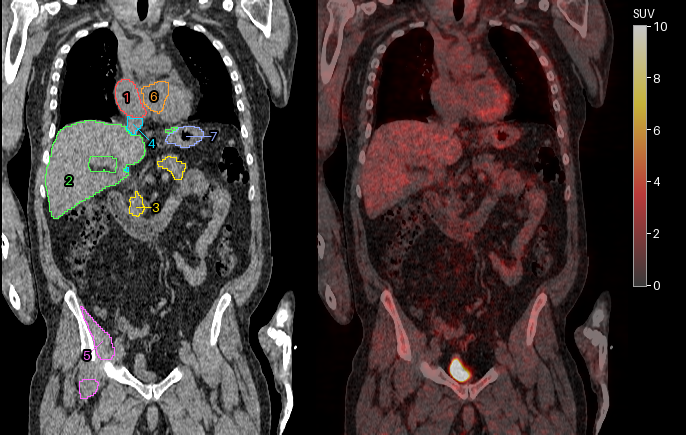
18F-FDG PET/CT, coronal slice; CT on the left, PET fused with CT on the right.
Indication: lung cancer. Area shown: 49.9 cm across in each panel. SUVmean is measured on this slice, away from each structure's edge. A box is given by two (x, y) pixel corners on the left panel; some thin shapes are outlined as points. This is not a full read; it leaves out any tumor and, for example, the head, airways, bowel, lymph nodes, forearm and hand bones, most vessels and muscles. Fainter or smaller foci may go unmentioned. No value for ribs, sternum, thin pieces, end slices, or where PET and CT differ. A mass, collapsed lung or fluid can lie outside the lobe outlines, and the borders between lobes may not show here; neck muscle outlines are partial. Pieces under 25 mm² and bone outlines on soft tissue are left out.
The plane lies in the middle of the trunk.
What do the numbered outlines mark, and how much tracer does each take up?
1: right atrium, SUVmean 1.2
2: liver, SUVmean 1.8
3: pancreas, SUVmean 1.4
4: inferior vena cava, SUVmean 1.3
5: right iliopsoas, SUVmean 0.8
6: left atrium, SUVmean 1.5
7: stomach, SUVmean 1.7
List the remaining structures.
Urinary bladder: (134, 360)-(156, 381); peak above SUV 10, the top of the scale
Left lower lobe: (195, 109)-(239, 128) and (188, 118)-(193, 119); SUVmean 0.1
Right lower lobe: (60, 111)-(109, 126)
Right middle lobe: (61, 75)-(115, 115); SUVmean 0.4
Left upper lobe: (172, 26)-(231, 113); SUVmean 0.3
Right upper lobe: (65, 28)-(116, 76); SUVmean 0.5
Left thyroid lobe: (146, 0)-(159, 21); SUVmean 1.7
Right thyroid lobe: (125, 0)-(138, 23); SUVmean 0.9
Myocardium: outline (171, 77) (175, 77) (182, 82) (192, 96) (189, 115) (178, 121) (164, 121) (159, 117) (173, 116) (183, 108) (183, 96) (172, 83) (169, 83) (168, 81); SUVmean 2.4
Left ventricle: (160, 84)-(182, 115); SUVmean 2.0
Aorta: (131, 41)-(154, 76); SUVmean 1.4
Left external iliac artery: (180, 339)-(189, 348)
Right external iliac artery: (115, 336)-(121, 344)
Left external iliac or femoral vein: (178, 347)-(187, 363); SUVmean 0.7
Right external iliac or femoral vein: (115, 343)-(123, 359); SUVmean 0.8
Portal and splenic vein: (90, 157)-(115, 168) and (162, 172)-(168, 179); SUVmean 1.4
Pulmonary artery: (146, 54)-(170, 72); SUVmean 1.3
Left gluteus medius: (227, 321)-(238, 348); SUVmean 0.7
Right gluteus medius: (53, 317)-(68, 357); SUVmean 1.1
Left gluteus minimus: (219, 315)-(231, 351); SUVmean 0.8
Right gluteus minimus: (68, 311)-(79, 355); SUVmean 1.0
Left iliopsoas: (190, 298)-(221, 387); SUVmean 0.8
Left ilium: outline (224, 292) (228, 292) (229, 301) (220, 315) (217, 338) (215, 339) (215, 344) (211, 346) (210, 336) (214, 319) (216, 318) (216, 306); SUVmean 2.1
Left pubic bone: outline (174, 367) (181, 371) (181, 378) (173, 381) (158, 398) (155, 398) (153, 393) (154, 384) (163, 381); SUVmean 1.6
Right ilium: outline (68, 289) (74, 292) (76, 303) (91, 337) (95, 361) (88, 359) (82, 353) (79, 322) (65, 301) (65, 292); SUVmean 2.1
Right hip bone: outline (106, 360) (109, 360) (115, 367) (125, 367) (136, 381) (150, 386) (151, 396) (145, 398) (132, 385) (107, 376) (103, 368); SUVmean 1.4
Left clavicle: (199, 0)-(208, 3)
Right clavicle: (62, 0)-(75, 5)
Left humerus: (241, 0)-(271, 36); SUVmean 0.9
Right humerus: (4, 0)-(38, 83); SUVmean 0.9
Left scapula: (223, 0)-(232, 10)
Right scapula: (40, 0)-(59, 14); SUVmean 1.0
Right ribs: (94, 22)-(107, 27) and (75, 30)-(86, 36) and (61, 45)-(68, 51) and (55, 58)-(62, 66) and (52, 73)-(58, 80) and (51, 86)-(56, 93) and (51, 101)-(55, 108) and (49, 124)-(54, 136) and (43, 150)-(48, 162) and (40, 184)-(43, 194)
Left ribs: (173, 21)-(184, 25) and (194, 26)-(204, 31) and (213, 39)-(221, 48) and (223, 56)-(231, 65) and (230, 71)-(237, 80) and (235, 84)-(240, 93) and (237, 99)-(243, 110) and (241, 126)-(246, 136) and (247, 154)-(251, 162) and (249, 186)-(253, 198)